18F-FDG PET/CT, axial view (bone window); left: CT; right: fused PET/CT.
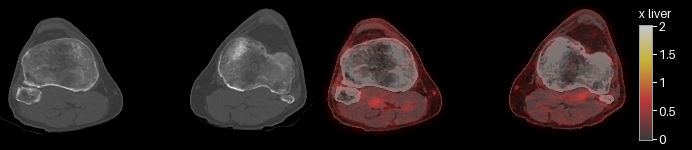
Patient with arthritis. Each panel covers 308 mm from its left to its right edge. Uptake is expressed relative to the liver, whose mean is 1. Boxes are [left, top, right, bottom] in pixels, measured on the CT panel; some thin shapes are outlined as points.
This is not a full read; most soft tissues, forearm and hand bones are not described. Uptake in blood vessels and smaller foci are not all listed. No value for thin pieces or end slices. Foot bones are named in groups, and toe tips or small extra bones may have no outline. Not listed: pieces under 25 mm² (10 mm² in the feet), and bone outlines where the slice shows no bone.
At or near the knees.
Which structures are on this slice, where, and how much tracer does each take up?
Structures:
Left fibula: [279, 92, 295, 102]
Right fibula: [15, 81, 42, 103]; mean uptake 0.1 times the liver's
Left tibia: [218, 37, 294, 94]; mean uptake 0.1 times the liver's
Right tibia: [21, 37, 99, 91]; mean uptake 0.1 times the liver's